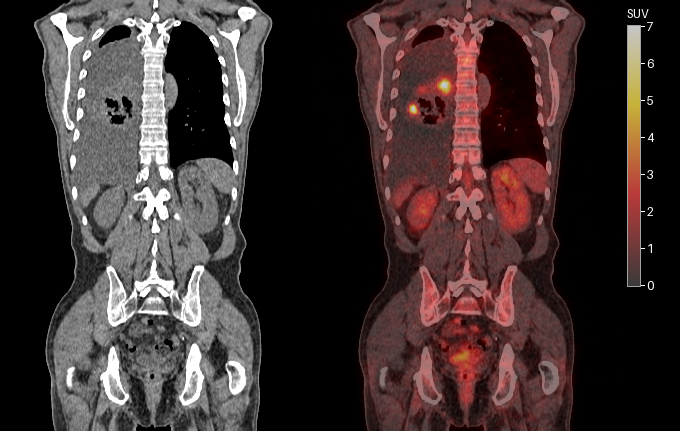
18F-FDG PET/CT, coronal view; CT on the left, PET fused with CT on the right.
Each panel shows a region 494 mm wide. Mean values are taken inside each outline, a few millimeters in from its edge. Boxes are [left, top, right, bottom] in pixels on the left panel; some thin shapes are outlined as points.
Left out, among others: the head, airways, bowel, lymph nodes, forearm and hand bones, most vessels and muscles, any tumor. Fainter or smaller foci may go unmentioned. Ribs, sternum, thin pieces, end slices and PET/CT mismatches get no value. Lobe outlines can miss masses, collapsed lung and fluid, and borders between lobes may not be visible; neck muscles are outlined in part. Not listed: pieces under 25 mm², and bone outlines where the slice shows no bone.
The plane lies in the back part of the trunk.
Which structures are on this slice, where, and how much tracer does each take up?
Structures:
Left kidney: [178, 167, 217, 233]; SUVmean 2.3
Right kidney: [93, 186, 124, 228]; SUVmean 2.1
Liver: [81, 184, 97, 205]; SUVmean 1.5
Left lower lobe: [164, 54, 232, 166]; SUVmean 0.5
Left upper lobe: [167, 22, 221, 83]; SUVmean 0.3
Right upper lobe: [99, 26, 128, 46]
Spleen: [195, 157, 232, 192]; SUVmean 1.8
Aorta: [164, 73, 177, 111]; SUVmean 1.2
Left deep back muscles: [158, 221, 191, 276] and [159, 0, 175, 18]; SUVmean 0.7
Right deep back muscles: [112, 221, 151, 284] and [133, 0, 151, 20]; SUVmean 0.7
Left gluteus maximus: [224, 302, 250, 359] and [220, 405, 238, 430]; SUVmean 0.6
Right gluteus maximus: [54, 292, 89, 368] and [65, 395, 88, 430]; SUVmean 0.6
Left gluteus medius: [200, 272, 221, 338] and [230, 349, 238, 357]; SUVmean 0.6
Right gluteus medius: [93, 272, 108, 333]; SUVmean 0.6
Left hip bone: [178, 343, 203, 406]; SUVmean 1.1
Left ilium: [183, 266, 203, 325]; SUVmean 1.8
Right hip bone: [100, 347, 128, 404]; SUVmean 1.1
Right ilium: [106, 266, 125, 325]; SUVmean 1.8
Sacrum: outline 158,287 177,290 177,297 184,304 181,313 182,319 176,318 173,314 171,298 168,295 162,295 and [139, 296, 166, 314] and [122, 289, 137, 319] and [139, 287, 148, 295]; SUVmean 1.5
Left femur: [227, 360, 244, 393]; SUVmean 0.4
Right femur: [66, 367, 72, 387]
Left scapula: outline 234,28 238,28 235,53 237,63 243,73 245,94 244,108 238,125 234,125 234,118 239,106 235,54 230,39 221,33 230,32 and [238, 6, 254, 21]; SUVmean 1.0
Right scapula: outline 56,13 64,13 67,31 73,36 81,37 81,40 72,47 69,54 69,91 66,99 66,111 72,122 72,128 67,128 62,111 65,81 68,72 68,49 60,28 51,20 52,15; SUVmean 0.9
Vertebrae (parts of 17 levels): [153, 0, 157, 8] and [150, 13, 158, 21] and [134, 19, 151, 31] and [157, 19, 172, 31] and [144, 32, 148, 33] and [142, 37, 163, 51] and [144, 54, 163, 66] and [143, 69, 163, 81] and [142, 82, 163, 96] and [142, 97, 163, 111] and [140, 114, 165, 128] and [139, 131, 166, 143] and [139, 148, 167, 162] and [141, 167, 147, 179] and [159, 167, 167, 179] and [134, 187, 169, 216] and [142, 206, 146, 218] and [162, 206, 167, 218] and [173, 214, 179, 218] and [151, 219, 158, 231] and [151, 240, 156, 254] and [150, 260, 155, 273] and [136, 274, 170, 289]; SUVmean 2.0
Right ribs: [125, 19, 134, 25] and [91, 28, 102, 40] and [137, 34, 143, 40] and [82, 51, 89, 61] and [79, 71, 85, 80] and [78, 88, 83, 100] and [77, 109, 81, 121] and [73, 129, 78, 140] and [70, 156, 74, 168] and [136, 171, 141, 183] and [72, 187, 76, 200] and [82, 216, 85, 224]
Left ribs: [173, 21, 179, 25] and [164, 34, 168, 42] and [209, 37, 217, 46] and [219, 56, 224, 66] and [222, 75, 227, 85] and [223, 96, 228, 106] and [225, 114, 229, 126] and [230, 139, 235, 147] and [233, 161, 237, 173] and [168, 172, 171, 179] and [232, 187, 236, 200] and [225, 216, 228, 224]
A focus of increased uptake lies in the chest, right of the midline, at [123, 77, 139, 95]; peak above SUV 7, the top of the scale. Focal uptake in the chest, right of the midline, at [95, 103, 104, 113]: peak above SUV 7, the top of the scale.